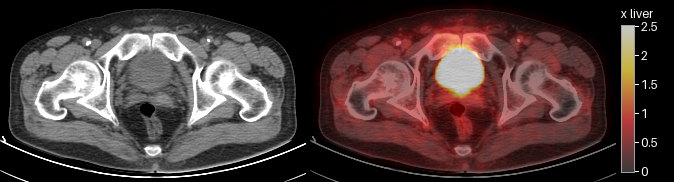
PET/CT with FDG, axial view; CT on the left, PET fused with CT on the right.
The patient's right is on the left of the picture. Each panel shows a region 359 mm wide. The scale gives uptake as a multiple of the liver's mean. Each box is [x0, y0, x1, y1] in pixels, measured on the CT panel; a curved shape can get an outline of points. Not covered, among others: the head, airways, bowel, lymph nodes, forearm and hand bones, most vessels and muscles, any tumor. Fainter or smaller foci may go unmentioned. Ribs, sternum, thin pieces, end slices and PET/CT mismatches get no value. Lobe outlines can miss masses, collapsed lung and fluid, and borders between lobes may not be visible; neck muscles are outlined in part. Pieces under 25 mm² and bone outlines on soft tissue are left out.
Pelvis.
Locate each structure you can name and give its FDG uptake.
[{"structure": "urinary bladder", "location": "[129, 50, 172, 88]", "uptake": "peak above 2.5 times the liver's mean, the top of the scale"}, {"structure": "left femoral artery", "location": "[207, 36, 214, 41]"}, {"structure": "right femoral artery", "location": "[82, 38, 90, 44]"}, {"structure": "left femoral vein", "location": "[200, 39, 207, 46]"}, {"structure": "right femoral vein", "location": "[91, 39, 100, 47]"}, {"structure": "left gluteus maximus", "location": "[171, 119, 277, 159]", "uptake": "mean uptake 0.3 times the liver's"}, {"structure": "right gluteus maximus", "location": "[31, 121, 133, 159]", "uptake": "mean uptake 0.5 times the liver's"}, {"structure": "left iliopsoas", "location": "[217, 41, 250, 73]", "uptake": "mean uptake 0.4 times the liver's"}, {"structure": "right iliopsoas", "location": "[58, 44, 84, 61]", "uptake": "mean uptake 0.5 times the liver's"}, {"structure": "left hip bone around the acetabulum", "location": "[188, 60, 224, 124]", "uptake": "mean uptake 0.4 times the liver's"}, {"structure": "left pubic bone", "location": "[152, 33, 189, 60]", "uptake": "mean uptake 0.6 times the liver's"}, {"structure": "right hip bone", "location": "outline 127,34 146,35 149,44 127,59 113,57 110,60 108,100 115,117 112,122 77,101 102,83 104,74 98,65 100,57", "uptake": "mean uptake 0.6 times the liver's"}, {"structure": "coccyx or lowest sacrum", "location": "[145, 146, 160, 155]"}, {"structure": "left femur", "location": "[205, 59, 270, 121]", "uptake": "mean uptake 0.2 times the liver's"}, {"structure": "right femur", "location": "[35, 60, 100, 119]", "uptake": "mean uptake 0.4 times the liver's"}]